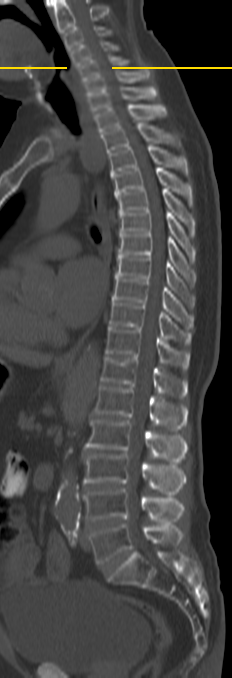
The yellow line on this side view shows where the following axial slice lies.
The slice is at C5.
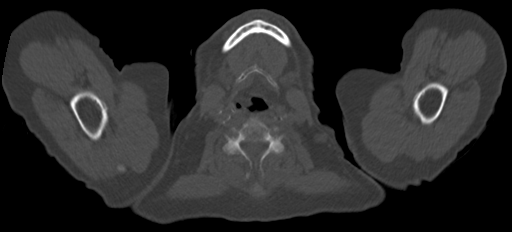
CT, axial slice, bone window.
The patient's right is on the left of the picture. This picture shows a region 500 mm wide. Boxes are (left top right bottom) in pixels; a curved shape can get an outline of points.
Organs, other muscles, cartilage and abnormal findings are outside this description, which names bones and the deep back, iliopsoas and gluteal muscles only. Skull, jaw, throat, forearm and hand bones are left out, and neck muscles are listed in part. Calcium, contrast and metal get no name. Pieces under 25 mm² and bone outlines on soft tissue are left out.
Labeled structures:
C5: outline 251,119 257,120 258,122 263,123 268,128 270,128 271,130 268,133 274,139 276,139 278,135 282,135 282,138 280,139 280,142 282,143 283,150 282,151 274,151 273,150 269,151 263,157 262,161 260,162 260,168 262,170 260,170 260,159 261,155 263,154 263,152 269,147 269,142 267,139 265,141 263,141 262,139 257,139 256,141 252,141 251,139 241,139 240,140 239,147 245,152 245,154 250,159 251,165 251,162 240,151 239,153 228,153 227,151 224,151 223,148 223,146 228,142 228,140 226,139 226,135 228,135 229,137 234,137 235,139 238,136 238,132 232,130 232,128 240,129 243,127 244,123 247,123
Left humerus: (413 82 447 125)
Right humerus: (70 90 107 141)
Left paraspinal muscles (part): (264 157 287 182)
Right paraspinal muscles (part): (218 160 242 182)